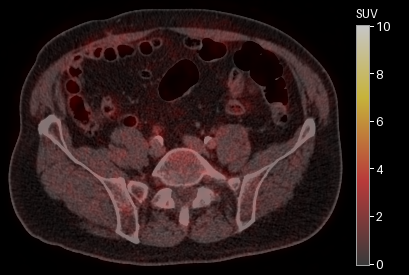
FDG PET/CT, transverse slice; PET fused with CT.
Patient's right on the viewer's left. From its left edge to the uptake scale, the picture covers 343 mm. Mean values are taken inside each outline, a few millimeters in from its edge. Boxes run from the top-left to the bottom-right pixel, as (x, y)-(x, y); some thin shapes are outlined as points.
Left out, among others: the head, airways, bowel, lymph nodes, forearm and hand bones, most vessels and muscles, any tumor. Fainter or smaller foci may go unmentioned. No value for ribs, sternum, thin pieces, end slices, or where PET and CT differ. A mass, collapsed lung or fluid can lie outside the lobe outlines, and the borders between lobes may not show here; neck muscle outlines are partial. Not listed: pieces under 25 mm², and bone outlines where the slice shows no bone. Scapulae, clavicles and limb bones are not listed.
Pelvic level.
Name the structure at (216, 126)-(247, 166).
Left psoas, SUVmean 0.9.
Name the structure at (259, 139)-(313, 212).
Left gluteus medius, SUVmean 0.7.
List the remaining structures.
Left iliac artery: (205, 136)-(215, 148)
Left iliac vein: (183, 136)-(207, 154)
Left iliacus: outline (274, 144) (284, 145) (258, 168) (246, 171) (246, 166) (259, 153)
Vertebra: (153, 149)-(224, 185) and (193, 192)-(209, 206) and (162, 195)-(173, 208) and (180, 207)-(187, 223); SUVmean 1.4
Right iliac vein: (150, 144)-(164, 157)
Right gluteus maximus: (80, 224)-(113, 238)
Sacrum: (126, 181)-(149, 202) and (228, 178)-(239, 191) and (154, 190)-(167, 197); SUVmean 1.1
Left hip bone: outline (307, 118) (315, 122) (315, 131) (262, 179) (256, 192) (253, 222) (237, 231) (237, 198) (243, 178) (290, 149); SUVmean 0.9
Right iliac artery: (150, 135)-(162, 145)
Right hip bone: outline (53, 113) (59, 118) (65, 145) (77, 158) (105, 178) (124, 179) (125, 189) (138, 215) (138, 242) (131, 242) (116, 231) (116, 209) (99, 179) (76, 163) (47, 135) (39, 132) (40, 121); SUVmean 1.0
Right gluteus medius: (36, 139)-(113, 223); SUVmean 0.7
Right iliopsoas: (71, 129)-(145, 175); SUVmean 0.9
Left deep back muscles: (193, 209)-(230, 240); SUVmean 0.7
Right deep back muscles: (142, 210)-(179, 245); SUVmean 0.6